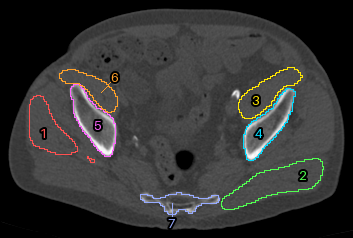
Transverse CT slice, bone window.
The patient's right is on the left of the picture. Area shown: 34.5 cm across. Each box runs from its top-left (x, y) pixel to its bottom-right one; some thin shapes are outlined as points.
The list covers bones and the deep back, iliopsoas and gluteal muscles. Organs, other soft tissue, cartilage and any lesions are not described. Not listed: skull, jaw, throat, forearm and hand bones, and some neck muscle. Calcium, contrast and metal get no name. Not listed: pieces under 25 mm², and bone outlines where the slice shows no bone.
The slice passes through the pelvis.
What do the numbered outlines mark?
1: right gluteus medius
2: left gluteus maximus
3: left iliopsoas muscle
4: left iliac bone
5: right iliac bone
6: right iliopsoas muscle
7: sacrum
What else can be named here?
Right gluteus maximus: (33, 150) to (141, 209)
Left gluteus medius: (262, 96) to (331, 166)
Left gluteus minimus: outline (306, 90) (317, 93) (311, 108) (282, 143) (269, 148) (270, 141) (293, 117) (296, 98)
Right gluteus minimus: outline (52, 89) (63, 93) (72, 117) (88, 136) (91, 148) (79, 142) (56, 117) (49, 95)